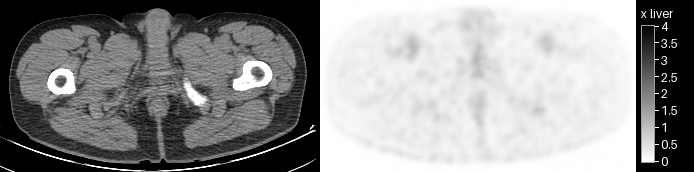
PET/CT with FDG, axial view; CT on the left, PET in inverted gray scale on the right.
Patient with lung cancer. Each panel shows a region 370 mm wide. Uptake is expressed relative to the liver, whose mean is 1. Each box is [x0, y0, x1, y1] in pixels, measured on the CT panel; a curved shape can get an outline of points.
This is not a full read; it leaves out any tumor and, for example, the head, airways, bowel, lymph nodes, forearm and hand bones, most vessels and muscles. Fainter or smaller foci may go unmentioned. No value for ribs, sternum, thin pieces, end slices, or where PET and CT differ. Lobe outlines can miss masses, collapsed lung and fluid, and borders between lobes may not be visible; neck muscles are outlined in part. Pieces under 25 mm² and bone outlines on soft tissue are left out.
Pelvis.
Left gluteus maximus, [186, 101, 268, 146], mean uptake 0.3 times the liver's. The right gluteus maximus is at [50, 108, 134, 148], mean uptake 0.3 times the liver's. Left iliopsoas: [235, 55, 242, 61]. The left inferior pubic (ischiopubic) ramus and ischium are at [184, 81, 205, 105]. Left femur, [233, 60, 272, 90], mean uptake 0.2 times the liver's. Right femur, [47, 68, 75, 94], mean uptake 0.3 times the liver's.